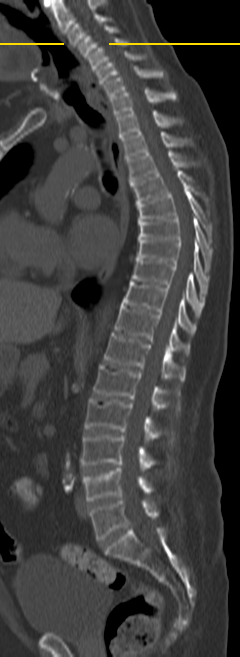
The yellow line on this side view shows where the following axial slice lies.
The line runs through the body of C4.
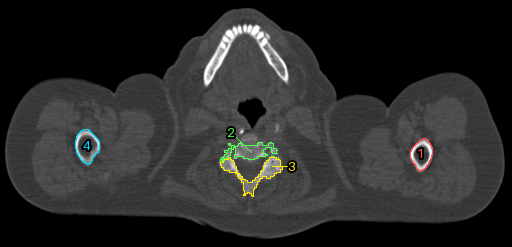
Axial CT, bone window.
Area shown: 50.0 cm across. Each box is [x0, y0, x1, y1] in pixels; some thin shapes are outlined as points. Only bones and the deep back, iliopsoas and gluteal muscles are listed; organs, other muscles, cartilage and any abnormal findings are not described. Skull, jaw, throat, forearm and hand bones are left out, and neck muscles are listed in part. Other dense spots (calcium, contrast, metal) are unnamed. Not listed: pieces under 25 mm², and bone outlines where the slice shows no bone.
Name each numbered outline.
1: left humerus
2: C4
3: C5
4: right humerus
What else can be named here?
Part of C3: [241, 134, 256, 141]
Left paraspinal muscles (part): [261, 188, 270, 198]